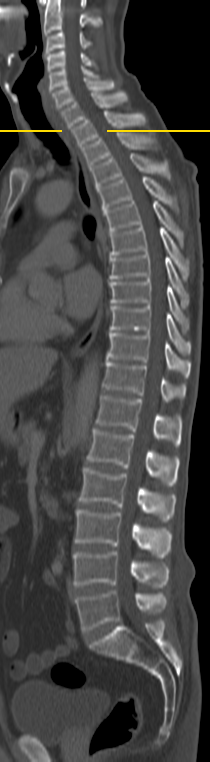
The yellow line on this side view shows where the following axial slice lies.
The line crosses the T1 vertebral body.
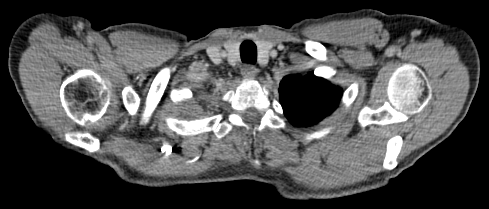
CT, axial slice, soft-tissue window.
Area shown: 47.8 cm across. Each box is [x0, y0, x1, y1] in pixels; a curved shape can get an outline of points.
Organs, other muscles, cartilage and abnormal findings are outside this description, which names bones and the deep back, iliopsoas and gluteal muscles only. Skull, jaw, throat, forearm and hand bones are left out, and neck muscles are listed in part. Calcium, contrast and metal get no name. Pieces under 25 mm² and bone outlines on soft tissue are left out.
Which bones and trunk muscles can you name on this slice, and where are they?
On this slice:
T1 vertebra: [232, 82, 268, 108] and [232, 120, 246, 125]
Part of T2: [260, 109, 285, 128] and [215, 122, 231, 137] and [229, 114, 240, 121]
Left 1st rib: [315, 68, 334, 77]
Left 2nd rib: [343, 85, 356, 105] and [272, 101, 282, 112]
Left 3rd rib: [309, 131, 328, 137]
Right 1st rib: [172, 89, 191, 101] and [224, 93, 230, 99]
Right 2nd rib: [167, 115, 221, 134]
Left clavicle: [305, 41, 326, 60]
Right clavicle: outline 165,68 169,68 170,73 155,109 146,120 140,122 152,84
Left humerus: [387, 65, 430, 115]
Right humerus: [60, 70, 110, 126]
Left scapula: [358, 100, 408, 126] and [383, 135, 402, 168]
Right scapula: [66, 130, 98, 152] and [123, 88, 139, 123]
Left deep back muscles: [260, 129, 294, 161]
Right deep back muscles: [215, 129, 248, 158]